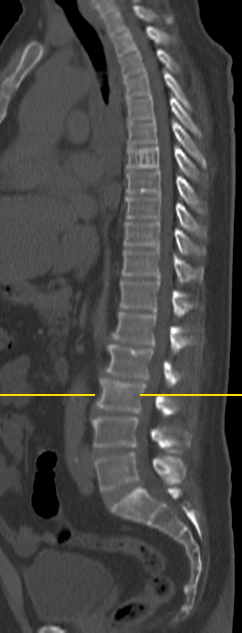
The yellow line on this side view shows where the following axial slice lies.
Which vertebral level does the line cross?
Level: L3.
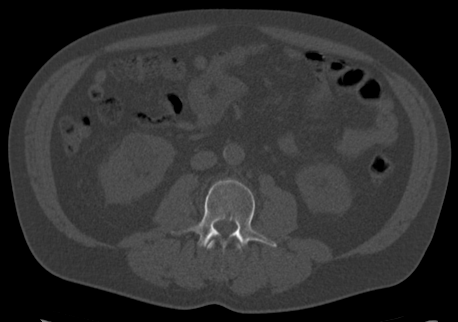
CT, axial slice, bone window.
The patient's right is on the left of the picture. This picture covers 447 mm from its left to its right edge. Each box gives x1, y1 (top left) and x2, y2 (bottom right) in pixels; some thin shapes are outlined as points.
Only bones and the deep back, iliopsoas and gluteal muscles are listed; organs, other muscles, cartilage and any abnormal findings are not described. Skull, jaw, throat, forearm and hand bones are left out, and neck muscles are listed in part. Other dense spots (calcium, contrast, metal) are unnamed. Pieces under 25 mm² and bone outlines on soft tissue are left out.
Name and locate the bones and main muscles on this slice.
Labeled structures:
Part of L2: x1=207 y1=241 x2=214 y2=248
L3 vertebra: outline 227,179 249,188 254,198 254,212 249,222 251,229 271,239 275,246 258,240 242,244 235,235 230,237 238,225 227,218 219,218 212,224 220,235 212,235 206,244 198,244 197,232 172,232 197,225 204,217 208,190 216,182 and x1=221 y1=239 x2=226 y2=248
Left deep back muscles: x1=228 y1=245 x2=306 y2=292
Right deep back muscles: x1=131 y1=239 x2=217 y2=286
Left psoas: x1=258 y1=178 x2=295 y2=235
Right psoas: x1=156 y1=175 x2=195 y2=227